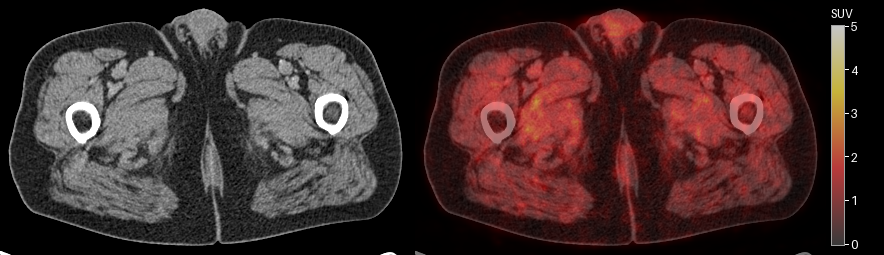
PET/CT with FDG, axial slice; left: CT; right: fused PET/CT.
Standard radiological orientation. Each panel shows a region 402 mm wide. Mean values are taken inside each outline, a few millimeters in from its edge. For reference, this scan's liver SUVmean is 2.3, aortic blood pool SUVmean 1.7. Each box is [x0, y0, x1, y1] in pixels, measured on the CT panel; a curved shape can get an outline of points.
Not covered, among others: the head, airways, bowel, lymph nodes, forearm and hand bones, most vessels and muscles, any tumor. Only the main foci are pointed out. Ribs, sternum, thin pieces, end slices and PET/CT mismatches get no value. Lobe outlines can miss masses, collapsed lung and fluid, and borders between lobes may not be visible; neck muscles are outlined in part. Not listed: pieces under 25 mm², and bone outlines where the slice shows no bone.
Upper thighs.
[{"structure": "left gluteus maximus", "location": "[255, 149, 368, 214]", "uptake": "SUVmean about 0.9"}, {"structure": "right gluteus maximus", "location": "[55, 160, 173, 219]", "uptake": "SUVmean about 1.1"}, {"structure": "left femur", "location": "[315, 93, 348, 134]", "uptake": "SUVmean about 1.3"}, {"structure": "right femur", "location": "[66, 102, 99, 143]", "uptake": "SUVmean about 0.9"}]